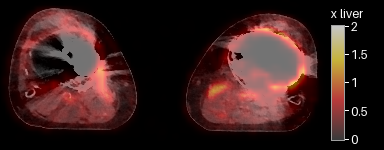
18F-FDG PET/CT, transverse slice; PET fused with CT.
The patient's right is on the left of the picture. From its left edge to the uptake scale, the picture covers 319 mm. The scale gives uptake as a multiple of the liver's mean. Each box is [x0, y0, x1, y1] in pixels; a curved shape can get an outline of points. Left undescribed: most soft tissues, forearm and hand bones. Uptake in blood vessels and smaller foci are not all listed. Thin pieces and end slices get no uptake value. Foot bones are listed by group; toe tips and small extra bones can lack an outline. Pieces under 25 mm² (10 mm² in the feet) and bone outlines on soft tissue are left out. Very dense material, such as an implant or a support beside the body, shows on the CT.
At or near the knees.
Structures:
Left tibia: [231, 29, 304, 98]; mean uptake 0.1 times the liver's outside the foci
Right tibia: [30, 33, 98, 91]; mean uptake 0.0 times the liver's
There is a focus of increased uptake at the edge of the left tibia (peak uptake 1.3 times the liver's mean), at [271, 65, 305, 89]. A focus of increased uptake lies at the edge of the left tibia, at [254, 27, 298, 47]; peak uptake 1.1 times the liver's mean. Focal uptake in the right knee region, next to the right tibia, at [96, 66, 104, 91]: peak uptake 1.0 times the liver's mean. A blood vessel, other physiologic uptake, inflammation or a lesion can look like this.